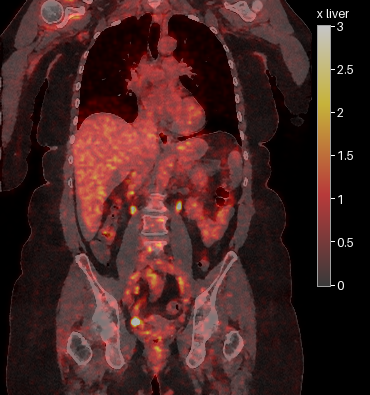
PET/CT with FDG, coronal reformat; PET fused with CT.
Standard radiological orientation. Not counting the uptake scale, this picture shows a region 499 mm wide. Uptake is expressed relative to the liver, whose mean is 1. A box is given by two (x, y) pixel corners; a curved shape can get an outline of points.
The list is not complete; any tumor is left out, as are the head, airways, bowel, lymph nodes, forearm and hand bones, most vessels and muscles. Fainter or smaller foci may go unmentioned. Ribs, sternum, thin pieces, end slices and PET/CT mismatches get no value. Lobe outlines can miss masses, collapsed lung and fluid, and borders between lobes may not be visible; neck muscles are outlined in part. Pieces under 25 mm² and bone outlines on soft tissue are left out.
The plane lies in the middle of the trunk.
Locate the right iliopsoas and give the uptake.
Outline (134, 214) (138, 220) (138, 244) (132, 278) (123, 287) (119, 296) (113, 296) (96, 279) (93, 269) (99, 275) (111, 277) (112, 279) (116, 278) (118, 275) (117, 256) (122, 237) (131, 216); mean uptake 0.2 times the liver's.
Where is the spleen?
At (227, 150)-(242, 186).
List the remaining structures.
Pulmonary artery: (143, 57)-(177, 80); mean uptake 0.8 times the liver's
Left iliopsoas: outline (171, 205) (175, 207) (189, 240) (192, 278) (194, 280) (201, 279) (221, 260) (215, 278) (198, 294) (190, 293) (188, 286) (172, 263) (171, 249) (169, 248) (169, 242) (171, 241) (171, 224) (169, 223); mean uptake 0.2 times the liver's
Left scapula: (224, 0)-(256, 20); mean uptake 0.3 times the liver's
Stomach: (172, 137)-(207, 163); mean uptake 0.9 times the liver's
Right iliac vein: (136, 252)-(145, 270) and (122, 287)-(130, 303); mean uptake 0.8 times the liver's
Liver: (73, 111)-(158, 239); here 1.1 times the whole liver's mean
Left ribs: (188, 15)-(198, 20) and (209, 27)-(217, 33) and (223, 45)-(228, 51) and (228, 61)-(231, 68) and (232, 76)-(236, 85) and (235, 95)-(238, 101) and (237, 111)-(240, 120) and (239, 130)-(243, 139) and (244, 151)-(246, 159) and (244, 177)-(246, 185)
Right upper lobe: (80, 14)-(150, 93); mean uptake 0.2 times the liver's
Right clavicle: (82, 0)-(92, 1)
Inferior vena cava: (132, 115)-(155, 188); mean uptake 0.9 times the liver's
Right ribs: (110, 20)-(120, 25) and (94, 31)-(99, 38) and (83, 50)-(88, 56) and (79, 65)-(83, 71) and (76, 82)-(79, 89) and (75, 99)-(79, 106) and (73, 116)-(76, 124) and (70, 135)-(73, 143) and (68, 155)-(71, 163) and (68, 177)-(71, 186)
Left gluteus medius: (222, 261)-(251, 329); mean uptake 0.2 times the liver's
Left iliac artery: outline (171, 267) (178, 271) (182, 276) (185, 281) (185, 285) (187, 286) (187, 290) (183, 290) (175, 277) (169, 273) (169, 269)
Right lower lobe: (77, 102)-(135, 126); mean uptake 0.4 times the liver's
Vertebrae (parts of four levels): (149, 2)-(158, 5) and (152, 194)-(160, 196) and (144, 199)-(165, 210) and (141, 215)-(167, 234) and (144, 241)-(165, 250); mean uptake 0.7 times the liver's
Left atrium: (145, 85)-(182, 120); mean uptake 0.8 times the liver's
Right femur: (66, 331)-(90, 366) and (91, 320)-(106, 335); mean uptake 0.1 times the liver's
Right iliac artery: (127, 271)-(139, 288)
Left gluteus minimus: (214, 282)-(227, 328); mean uptake 0.2 times the liver's
Right scapula: (57, 2)-(84, 25); mean uptake 0.5 times the liver's
Pancreas: (182, 162)-(218, 183); mean uptake 0.7 times the liver's
Right humerus: (40, 0)-(62, 23); mean uptake 0.1 times the liver's
Left adrenal gland: (175, 166)-(183, 178)
Right gluteus minimus: (77, 274)-(95, 331); mean uptake 0.3 times the liver's
Left kidney: (185, 197)-(200, 213)
Myocardium: outline (185, 97) (198, 102) (203, 110) (204, 121) (201, 128) (189, 133) (178, 133) (171, 129) (172, 122) (180, 127) (189, 127) (194, 125) (197, 120) (197, 114) (193, 107) (183, 101); mean uptake 0.8 times the liver's
Left upper lobe: (168, 14)-(233, 103); mean uptake 0.2 times the liver's
Right gluteus medius: (58, 264)-(83, 335); mean uptake 0.3 times the liver's
Left external iliac vein: (182, 291)-(189, 304)
Right middle lobe: (79, 82)-(135, 108); mean uptake 0.2 times the liver's
Right atrium: (139, 106)-(154, 121); mean uptake 0.8 times the liver's
Left gluteus maximus: (230, 369)-(246, 394) and (247, 320)-(251, 335); mean uptake 0.2 times the liver's
Left ilium, acetabulum and ischium: outline (230, 250) (235, 252) (237, 258) (228, 270) (224, 272) (223, 278) (217, 287) (213, 305) (218, 320) (204, 342) (202, 360) (191, 368) (185, 363) (185, 356) (192, 345) (194, 302) (196, 297) (219, 274) (224, 257); mean uptake 0.4 times the liver's
Left femur: (222, 330)-(242, 361) and (207, 321)-(218, 333); mean uptake 0.2 times the liver's
Left ventricle: (172, 102)-(196, 126); mean uptake 0.9 times the liver's
Right ilium, acetabulum and ischium: outline (77, 254) (85, 254) (94, 278) (116, 301) (118, 349) (123, 359) (120, 368) (114, 368) (105, 358) (105, 345) (107, 344) (101, 336) (103, 326) (93, 320) (93, 311) (96, 305) (93, 289) (85, 272) (77, 264) (75, 258); mean uptake 0.4 times the liver's
Left lower lobe: (198, 90)-(240, 143) and (180, 135)-(191, 139); mean uptake 0.1 times the liver's
Left iliac vein: (148, 260)-(171, 271); mean uptake 0.9 times the liver's
Aorta: (156, 156)-(171, 188) and (158, 37)-(176, 51); mean uptake 0.9 times the liver's
Left humerus: (250, 0)-(262, 11)
Increased uptake in or close to the left kidney lies at (176, 201)-(180, 209); peak above 3 times the liver's mean, the top of the scale.
Focal uptake in or next to an arm or hand, at (69, 15)-(78, 18): peak uptake 1.7 times the liver's mean.
There is increased uptake at (130, 317)-(139, 325) and (130, 206)-(134, 213) (highest among them: peak above 3 times the liver's mean, the top of the scale).